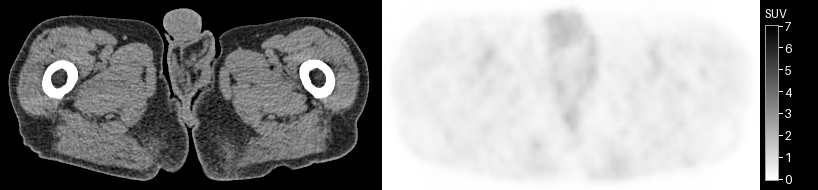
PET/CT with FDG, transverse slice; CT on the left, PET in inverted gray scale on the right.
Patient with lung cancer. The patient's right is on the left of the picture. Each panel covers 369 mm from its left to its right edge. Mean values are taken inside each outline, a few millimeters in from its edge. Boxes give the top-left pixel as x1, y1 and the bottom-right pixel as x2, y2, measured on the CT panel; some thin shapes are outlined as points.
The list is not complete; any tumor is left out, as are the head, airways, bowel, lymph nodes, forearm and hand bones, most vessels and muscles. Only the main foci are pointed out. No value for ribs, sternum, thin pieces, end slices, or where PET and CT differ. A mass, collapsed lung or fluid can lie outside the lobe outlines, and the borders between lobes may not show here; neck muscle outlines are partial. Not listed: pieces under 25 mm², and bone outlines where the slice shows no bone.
Level of the upper thighs, below the pelvic bones.
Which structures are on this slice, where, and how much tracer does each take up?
[{"structure": "left gluteus maximus", "location": "x1=250 y1=112 x2=326 y2=158", "uptake": "SUVmean 0.5"}, {"structure": "right gluteus maximus", "location": "x1=56 y1=115 x2=145 y2=165", "uptake": "SUVmean 0.5"}, {"structure": "left femur", "location": "x1=300 y1=59 x2=334 y2=98", "uptake": "SUVmean 0.5"}, {"structure": "right femur", "location": "x1=42 y1=60 x2=77 y2=98", "uptake": "SUVmean 0.5"}]